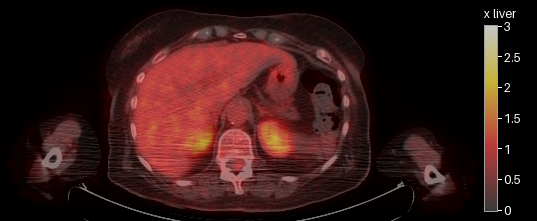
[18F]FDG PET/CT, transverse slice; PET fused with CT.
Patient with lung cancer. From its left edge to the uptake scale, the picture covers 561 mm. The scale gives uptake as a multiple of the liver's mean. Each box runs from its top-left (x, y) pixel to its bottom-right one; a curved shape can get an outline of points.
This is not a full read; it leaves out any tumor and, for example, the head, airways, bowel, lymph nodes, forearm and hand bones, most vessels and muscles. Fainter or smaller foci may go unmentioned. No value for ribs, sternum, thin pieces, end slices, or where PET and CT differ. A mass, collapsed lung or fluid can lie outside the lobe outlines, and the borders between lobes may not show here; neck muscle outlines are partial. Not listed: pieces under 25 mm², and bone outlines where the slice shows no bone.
Abdominal level.
The left adrenal is at (257, 106) to (269, 115). The right adrenal is at (208, 112) to (219, 125). Left kidney (257, 121) to (289, 157): about 1.6 x liver. Liver (135, 42) to (296, 176): here 1.0 times the whole liver's mean. Pancreas at (275, 107) to (297, 117). Spleen: (288, 134) to (333, 158). Stomach with its contents, (267, 62) to (298, 101), about 0.8 x liver. Aorta (227, 102) to (248, 124): about 0.8 x liver. IVC: (209, 99) to (224, 112). Left paraspinal muscles (244, 176) to (289, 197): about 0.3 x liver. Right paraspinal muscles (182, 176) to (232, 197): about 0.4 x liver. The left humerus is at (425, 165) to (443, 183), about 0.2 x liver. Right humerus, (42, 147) to (61, 168), about 0.2 x liver. Vertebrae (parts of two levels) (216, 129) to (252, 178) and (223, 173) to (250, 194): about 0.9 x liver. The right ribs are at (153, 51) to (165, 62) and (137, 73) to (143, 82) and (131, 96) to (136, 107) and (131, 123) to (135, 137) and (138, 156) to (150, 170) and (175, 181) to (190, 185). The left ribs are at (319, 51) to (330, 62) and (338, 70) to (344, 79) and (344, 95) to (348, 105) and (343, 122) to (348, 134) and (323, 156) to (336, 169) and (282, 177) to (296, 180).